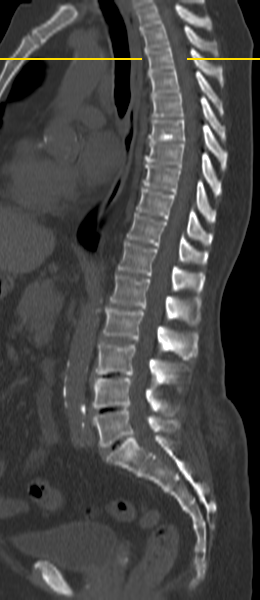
The yellow line on this side view shows where the following axial slice lies.
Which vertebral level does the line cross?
The slice is at T4.
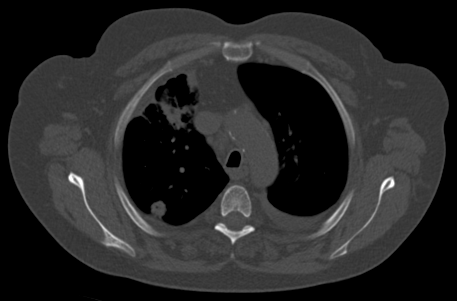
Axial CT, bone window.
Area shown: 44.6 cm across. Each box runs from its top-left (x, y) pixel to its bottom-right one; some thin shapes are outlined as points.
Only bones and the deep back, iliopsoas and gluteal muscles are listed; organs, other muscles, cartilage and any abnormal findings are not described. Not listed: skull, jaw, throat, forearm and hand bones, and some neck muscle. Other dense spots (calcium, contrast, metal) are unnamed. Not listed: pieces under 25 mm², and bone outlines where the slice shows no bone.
| Structure | Location |
|---|---|
| T4 | (221, 185) to (251, 217) and outline (217, 224) (225, 225) (232, 231) (239, 231) (244, 227) (253, 227) (254, 229) (248, 234) (241, 235) (232, 243) (230, 238) (220, 230) (215, 229) |
| left rib 3 | outline (307, 62) (336, 93) (350, 119) (354, 143) (349, 140) (343, 118) (331, 94) (316, 78) (301, 72) (307, 69) |
| left rib 4 | outline (351, 193) (350, 201) (339, 220) (327, 232) (316, 237) (309, 237) (321, 229) (324, 222) (334, 214) |
| right rib 3 | outline (167, 62) (170, 62) (171, 70) (161, 73) (146, 88) (129, 114) (115, 144) (115, 131) (123, 111) (138, 91) |
| right rib 4 | outline (115, 184) (119, 185) (139, 217) (160, 235) (149, 234) (132, 220) (123, 206) |
| sternum | (222, 42) to (251, 61) |
| left scapula | outline (387, 177) (393, 178) (394, 185) (382, 194) (371, 220) (351, 239) (343, 254) (331, 257) (330, 255) (369, 219) (377, 204) (380, 185) |
| right scapula | outline (71, 172) (83, 179) (87, 203) (96, 217) (113, 234) (127, 242) (133, 248) (133, 254) (102, 241) (102, 230) (87, 209) (81, 191) (68, 179) |
| left paraspinal muscles | (238, 235) to (277, 261) |
| right paraspinal muscles | (183, 233) to (228, 260) |